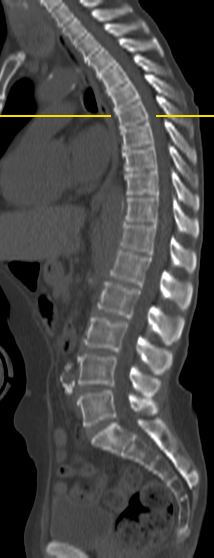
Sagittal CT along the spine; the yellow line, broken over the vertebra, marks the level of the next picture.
The line crosses the T7 vertebral body.
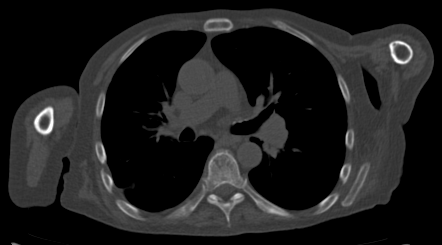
Transverse CT slice, bone window.
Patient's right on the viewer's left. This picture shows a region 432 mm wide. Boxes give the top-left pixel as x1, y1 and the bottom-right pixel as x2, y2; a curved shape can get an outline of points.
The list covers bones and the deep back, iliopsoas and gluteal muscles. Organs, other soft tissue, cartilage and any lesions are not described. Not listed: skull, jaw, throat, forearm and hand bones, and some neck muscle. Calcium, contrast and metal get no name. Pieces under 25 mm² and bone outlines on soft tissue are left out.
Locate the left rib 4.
At x1=338 y1=76 x2=349 y2=102.
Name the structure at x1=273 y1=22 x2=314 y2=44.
Left rib 3.
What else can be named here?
Right rib 8: x1=176 y1=183 x2=207 y2=215
T7: x1=206 y1=151 x2=242 y2=190 and x1=207 y1=196 x2=243 y2=219
Sternum: x1=204 y1=18 x2=232 y2=31
Left rib 6: x1=340 y1=165 x2=349 y2=184
Left paraspinal muscles: x1=232 y1=205 x2=265 y2=222
Left rib 7: x1=313 y1=194 x2=337 y2=213
Left humerus: x1=389 y1=40 x2=412 y2=64
Left rib 8: outline 244,180 260,197 282,209 288,215 272,213 261,208 241,188
Right paraspinal muscles: x1=190 y1=206 x2=223 y2=224
Part of T8: x1=232 y1=193 x2=242 y2=199 and x1=209 y1=194 x2=217 y2=199
Right rib 5: x1=96 y1=143 x2=105 y2=162
Left rib 5: x1=346 y1=129 x2=352 y2=148
Right rib 7: x1=118 y1=200 x2=145 y2=219
Right humerus: x1=34 y1=106 x2=54 y2=135
Right rib 3: x1=119 y1=37 x2=145 y2=62
Left scapula: outline 365,163 368,164 368,170 361,187 351,203 343,205 342,201 353,185 359,169
Right rib 4: x1=96 y1=94 x2=105 y2=118
Right rib 6: x1=101 y1=173 x2=112 y2=193